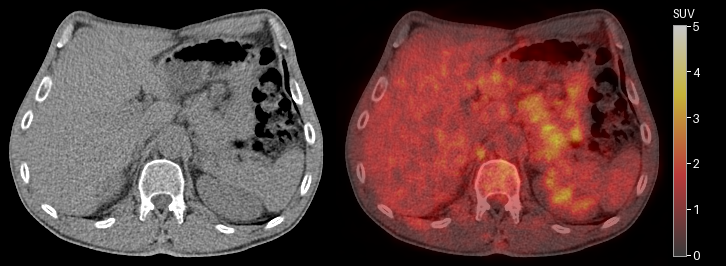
FDG PET/CT, axial view; CT on the left, PET fused with CT on the right.
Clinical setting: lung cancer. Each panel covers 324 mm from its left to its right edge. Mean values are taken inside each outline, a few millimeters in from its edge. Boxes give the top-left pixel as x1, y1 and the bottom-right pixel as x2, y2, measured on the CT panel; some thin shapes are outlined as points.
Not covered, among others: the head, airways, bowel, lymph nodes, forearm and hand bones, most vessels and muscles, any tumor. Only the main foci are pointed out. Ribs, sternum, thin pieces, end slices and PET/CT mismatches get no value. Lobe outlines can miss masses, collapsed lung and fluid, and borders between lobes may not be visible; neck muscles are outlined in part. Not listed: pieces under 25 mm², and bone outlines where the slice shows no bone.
Abdomen.
Left adrenal: x1=194 y1=154 x2=204 y2=167. The right adrenal is at x1=128 y1=144 x2=142 y2=170. Left kidney x1=200 y1=177 x2=259 y2=218: mean SUV 2.0. Liver, x1=28 y1=31 x2=178 y2=213, mean SUV 1.5. Pancreas x1=190 y1=96 x2=222 y2=152: mean SUV 2.5. Spleen, x1=216 y1=150 x2=304 y2=210, mean SUV 1.4. Stomach with its contents x1=157 y1=39 x2=252 y2=136: mean SUV 1.1. Aorta x1=157 y1=128 x2=189 y2=156: mean SUV 1.2. The IVC is at x1=139 y1=127 x2=152 y2=143. Portal or splenic vein at x1=131 y1=102 x2=141 y2=109. The left paraspinal muscles are at x1=168 y1=214 x2=230 y2=247, mean SUV 0.8. Right paraspinal muscles, x1=86 y1=216 x2=156 y2=244, mean SUV 0.7. The vertebra is at x1=139 y1=159 x2=186 y2=223, mean SUV 1.9. The right ribs are at x1=36 y1=77 x2=50 y2=99 and x1=22 y1=111 x2=32 y2=127 and x1=20 y1=162 x2=27 y2=181 and x1=42 y1=204 x2=56 y2=216 and x1=94 y1=219 x2=113 y2=227. The left ribs are at x1=290 y1=85 x2=301 y2=103 and x1=305 y1=122 x2=313 y2=143 and x1=302 y1=174 x2=310 y2=192 and x1=267 y1=216 x2=283 y2=227 and x1=217 y1=225 x2=233 y2=232.